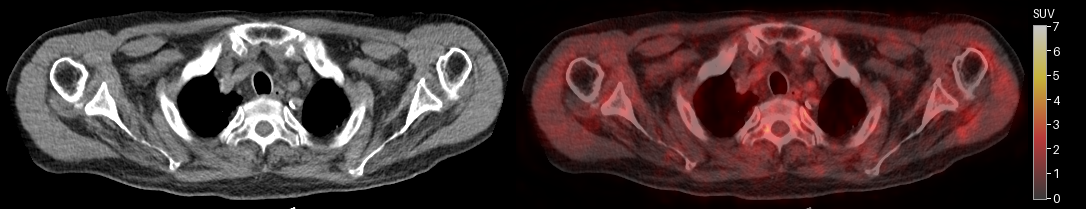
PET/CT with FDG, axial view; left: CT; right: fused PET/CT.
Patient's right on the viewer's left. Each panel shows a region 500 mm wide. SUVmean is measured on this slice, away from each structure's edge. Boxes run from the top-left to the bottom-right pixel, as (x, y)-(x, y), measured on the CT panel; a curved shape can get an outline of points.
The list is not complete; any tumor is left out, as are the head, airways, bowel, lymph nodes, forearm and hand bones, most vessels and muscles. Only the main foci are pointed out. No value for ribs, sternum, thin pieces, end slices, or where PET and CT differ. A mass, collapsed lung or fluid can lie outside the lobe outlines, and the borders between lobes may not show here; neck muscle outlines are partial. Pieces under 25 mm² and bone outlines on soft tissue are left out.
Level of the thoracic inlet.
The upper lobe of the left lung is at (303, 80)-(347, 134), mean SUV 0.6. The upper lobe of the right lung is at (180, 75)-(239, 134), mean SUV 0.6. The left lobe of the thyroid is at (278, 63)-(286, 72). Left paraspinal muscles (269, 143)-(300, 168): mean SUV 1.1. Right paraspinal muscles (223, 141)-(257, 168): mean SUV 1.4. Left clavicle at (286, 42)-(296, 55). The right clavicle is at (227, 31)-(245, 54). The left humerus is at (436, 48)-(471, 99), mean SUV 0.7. Right humerus (50, 57)-(88, 107): mean SUV 0.6. The left scapula is at outline (421, 79) (425, 79) (441, 97) (440, 108) (421, 113) (366, 161) (361, 174) (353, 172) (404, 126), mean SUV 1.6. Right scapula, outline (103, 82) (115, 102) (120, 121) (137, 139) (106, 116) (85, 111) (85, 103) and (141, 140)-(177, 168), mean SUV 1.4. The sternum is at (234, 23)-(297, 44). The vertebrae (parts of two levels) are at (244, 101)-(256, 110) and outline (278, 109) (283, 127) (297, 137) (296, 147) (280, 137) (263, 150) (251, 137) (228, 144) (232, 132) (237, 131) (246, 118) (270, 115), mean SUV 2.1. The right ribs are at outline (218, 46) (216, 59) (207, 73) (195, 74) (180, 83) (181, 75) (189, 64) and outline (163, 95) (173, 104) (190, 139) (180, 136) (167, 120) (161, 105) and (222, 109)-(243, 137). Left ribs: (311, 46)-(344, 83) and outline (361, 106) (364, 106) (364, 113) (354, 133) (344, 144) (331, 147) (335, 138) (345, 130) (352, 114) and outline (286, 108) (307, 132) (307, 139) (311, 144) (303, 142) (298, 132) (286, 122) (284, 114).